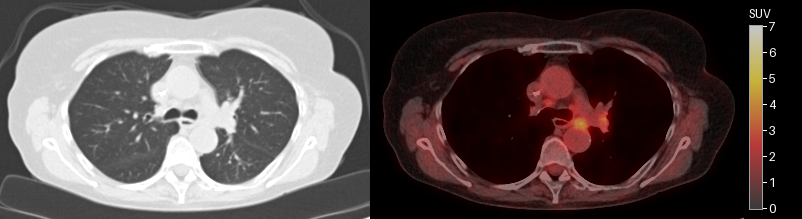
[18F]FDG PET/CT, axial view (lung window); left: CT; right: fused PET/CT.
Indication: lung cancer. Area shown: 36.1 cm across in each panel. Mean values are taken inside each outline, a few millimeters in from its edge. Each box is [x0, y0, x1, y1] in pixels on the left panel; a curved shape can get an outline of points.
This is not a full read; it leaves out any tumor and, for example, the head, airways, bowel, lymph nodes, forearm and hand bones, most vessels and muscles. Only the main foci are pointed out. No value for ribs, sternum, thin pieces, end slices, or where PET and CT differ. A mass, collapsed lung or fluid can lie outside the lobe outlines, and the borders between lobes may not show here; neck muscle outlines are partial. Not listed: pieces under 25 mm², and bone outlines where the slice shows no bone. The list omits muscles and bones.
Chest.
Anatomy and uptake:
- Left lower lobe: [200, 129, 275, 183]; SUVmean about 0.5
- Right lower lobe: outline 176,124 178,131 168,140 164,159 152,176 138,182 120,182 100,171 103,167 152,154; SUVmean about 0.5
- Left upper lobe: [197, 49, 298, 156]; SUVmean about 0.4
- Right upper lobe: [68, 50, 176, 170]; SUVmean about 0.4
- Aorta: [168, 66, 199, 97] and [189, 124, 216, 153]; SUVmean about 1.9
- Pulmonary artery: [202, 95, 228, 126]; SUVmean about 1.9